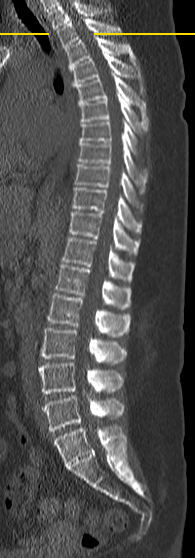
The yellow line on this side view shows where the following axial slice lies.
The slice is at T2.
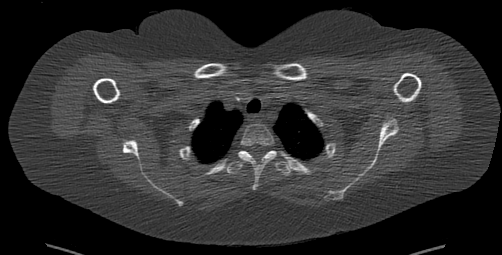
CT, axial slice, bone window.
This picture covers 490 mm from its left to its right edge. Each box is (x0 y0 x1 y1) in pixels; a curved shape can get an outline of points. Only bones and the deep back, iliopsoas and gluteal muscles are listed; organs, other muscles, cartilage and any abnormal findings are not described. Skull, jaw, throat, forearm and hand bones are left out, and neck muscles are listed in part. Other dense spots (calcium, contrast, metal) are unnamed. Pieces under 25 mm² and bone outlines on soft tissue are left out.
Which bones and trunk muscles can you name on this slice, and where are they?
The T2 vertebra is at (241 124 273 146) and (251 159 270 188). The part of T3 is at (275 161 289 173) and (228 161 241 171) and (265 150 275 159) and (240 150 250 158). Left 1st rib at (307 110 323 126). The left 2nd rib is at (325 143 335 157). The left 3rd rib is at (278 151 311 174). The right 1st rib is at (188 118 200 129). Right 2nd rib: (179 146 190 160). Right 3rd rib: (202 160 227 175). Left clavicle: (272 63 308 80). The right clavicle is at (193 63 229 78). The left humerus is at (392 72 421 103). The right humerus is at (92 77 120 103). Left scapula: outline 386,114 395,119 398,131 382,145 372,167 341,198 333,198 329,191 346,186 374,158 379,129. Right scapula: outline 132,138 137,143 144,174 156,186 170,195 155,188 147,180 142,174 135,156 123,152 123,141 and (175 199 182 204). Left deep back muscles at (262 166 287 189). Right deep back muscles at (224 166 252 189).